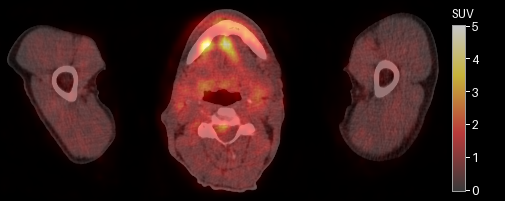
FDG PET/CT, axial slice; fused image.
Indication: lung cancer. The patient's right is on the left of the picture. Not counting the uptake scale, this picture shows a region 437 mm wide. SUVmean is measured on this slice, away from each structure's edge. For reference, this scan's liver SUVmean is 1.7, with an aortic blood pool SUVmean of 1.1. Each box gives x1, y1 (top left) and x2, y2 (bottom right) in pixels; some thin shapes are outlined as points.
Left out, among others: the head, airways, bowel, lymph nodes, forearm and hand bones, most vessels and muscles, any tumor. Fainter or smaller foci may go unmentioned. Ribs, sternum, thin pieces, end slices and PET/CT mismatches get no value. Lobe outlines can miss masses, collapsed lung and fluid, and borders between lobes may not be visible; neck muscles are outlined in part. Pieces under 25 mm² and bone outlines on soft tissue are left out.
Level of the middle cervical spine.
The left humerus is at x1=374 y1=60 x2=398 y2=97, mean SUV 0.6. Right humerus x1=52 y1=65 x2=77 y2=101: mean SUV 0.7. The cervical vertebrae (parts of two levels) are at x1=218 y1=108 x2=234 y2=116 and x1=198 y1=115 x2=225 y2=140 and x1=229 y1=117 x2=239 y2=123 and x1=230 y1=123 x2=254 y2=142.
A focus of increased uptake lies at the level of the middle of the neck, over 4 cm in front of the spine, near the midline, at x1=218 y1=35 x2=235 y2=58; SUV up to 4.6 here. Focal uptake at the level of the middle of the neck, over 4 cm in front of the spine, at x1=200 y1=38 x2=214 y2=55: SUV up to 4.6 here. There is a focus of increased uptake at the level of the middle of the neck, over 4 cm in front of the spine, near the midline (SUV up to 2.7 here), at x1=217 y1=19 x2=241 y2=28. A focus of increased uptake lies at the level of the middle of the neck, over 4 cm in front of the spine, at x1=243 y1=29 x2=250 y2=36; SUV up to 2.7 here.